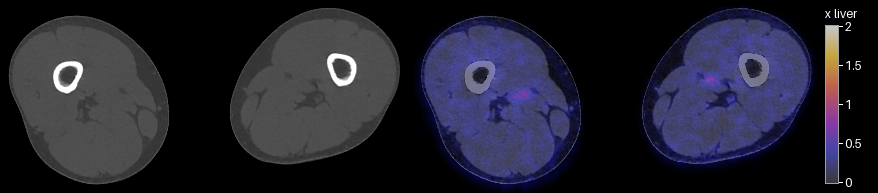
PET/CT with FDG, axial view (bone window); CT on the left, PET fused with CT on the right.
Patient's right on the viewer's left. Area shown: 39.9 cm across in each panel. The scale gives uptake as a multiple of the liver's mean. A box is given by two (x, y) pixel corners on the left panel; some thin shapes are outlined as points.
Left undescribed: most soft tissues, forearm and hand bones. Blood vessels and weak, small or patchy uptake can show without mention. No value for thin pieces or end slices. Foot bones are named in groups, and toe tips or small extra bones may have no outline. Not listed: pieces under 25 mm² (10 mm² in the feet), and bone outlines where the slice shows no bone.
The slice passes through the thighs.
Outlined structures:
Left femur: (326, 52)-(358, 86); mean uptake 0.1 times the liver's
Right femur: (52, 59)-(83, 92); mean uptake 0.1 times the liver's